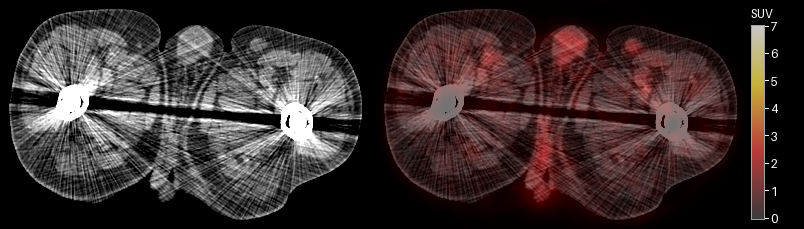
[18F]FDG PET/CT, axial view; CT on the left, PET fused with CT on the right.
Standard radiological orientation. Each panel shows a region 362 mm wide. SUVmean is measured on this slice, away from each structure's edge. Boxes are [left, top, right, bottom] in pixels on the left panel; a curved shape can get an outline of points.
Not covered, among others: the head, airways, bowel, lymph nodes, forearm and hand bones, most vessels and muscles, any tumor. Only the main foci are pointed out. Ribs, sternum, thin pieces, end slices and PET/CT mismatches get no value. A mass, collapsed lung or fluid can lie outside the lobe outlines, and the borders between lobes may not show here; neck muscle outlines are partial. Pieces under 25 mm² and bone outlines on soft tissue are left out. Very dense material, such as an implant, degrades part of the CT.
Level of the upper thighs, below the pelvic bones.
Outlined structures:
Left gluteus maximus: [241, 170, 275, 195]; SUVmean 0.6
Right gluteus maximus: [62, 150, 73, 162]
Left femur: [281, 101, 312, 143]; SUVmean 0.5
Right femur: [53, 84, 90, 121]; SUVmean 0.3